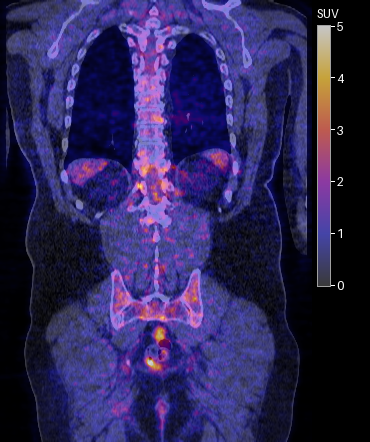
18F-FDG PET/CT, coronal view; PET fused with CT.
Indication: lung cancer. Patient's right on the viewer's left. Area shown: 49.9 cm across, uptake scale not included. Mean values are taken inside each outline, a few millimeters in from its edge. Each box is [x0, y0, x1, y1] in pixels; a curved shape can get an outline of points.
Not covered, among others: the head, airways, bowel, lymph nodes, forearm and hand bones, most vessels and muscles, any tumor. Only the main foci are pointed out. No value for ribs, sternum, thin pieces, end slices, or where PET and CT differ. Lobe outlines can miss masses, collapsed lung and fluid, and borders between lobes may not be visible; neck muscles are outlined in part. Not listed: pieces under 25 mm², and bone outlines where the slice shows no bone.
The plane lies in the back part of the trunk.
| Structure | Location | Uptake |
|---|---|---|
| liver | [68, 159, 105, 183] | SUVmean about 2.0 |
| left lower lobe | [170, 47, 229, 164] | SUVmean about 0.8 |
| right lower lobe | [65, 66, 132, 169] | SUVmean about 0.6 |
| left upper lobe | [178, 36, 215, 63] | SUVmean about 0.5 |
| right upper lobe | [79, 28, 129, 87] | SUVmean about 0.5 |
| spleen | [204, 150, 227, 168] | SUVmean about 2.4 |
| left deep back muscles | [160, 212, 206, 293] and [157, 0, 181, 25] | SUVmean about 1.0 |
| right deep back muscles | [103, 215, 153, 293] and [124, 0, 148, 23] | SUVmean about 1.0 |
| left gluteus maximus | [197, 298, 271, 441] | SUVmean about 0.7 |
| right gluteus maximus | [49, 302, 128, 441] | SUVmean about 0.7 |
| left gluteus medius | [202, 275, 227, 316] | SUVmean about 0.8 |
| right gluteus medius | [88, 279, 107, 312] | SUVmean about 0.8 |
| left ilium | [181, 268, 201, 327] | SUVmean about 2.2 |
| right ilium | [110, 270, 130, 329] | SUVmean about 1.9 |
| sacrum | [122, 290, 189, 325] | SUVmean about 1.9 |
| left scapula | outline 202,0 215,6 223,6 228,0 238,0 238,5 230,9 229,16 236,21 235,23 242,30 243,44 250,58 250,63 246,68 243,63 242,37 239,30 231,20 227,20 221,10 205,8 | SUVmean about 1.0 |
| right scapula | outline 80,0 98,0 98,3 89,3 83,6 78,14 65,24 57,41 55,57 48,57 48,51 59,35 63,22 66,17 70,17 73,14 73,11 75,13 79,10 | SUVmean about 1.2 |
| vertebrae (parts of 17 levels) | [149, 7, 156, 14] and [145, 19, 158, 27] and [129, 24, 149, 40] and [154, 26, 174, 42] and [138, 39, 145, 51] and [155, 41, 163, 51] and [139, 56, 143, 72] and [155, 56, 158, 72] and [136, 75, 159, 91] and [136, 92, 161, 106] and [136, 109, 162, 123] and [136, 125, 163, 139] and [138, 142, 163, 160] and [154, 159, 165, 173] and [138, 161, 149, 175] and [161, 178, 167, 192] and [140, 182, 146, 194] and [138, 197, 147, 211] and [146, 197, 173, 226] and [127, 206, 133, 211] and [166, 215, 170, 226] and [140, 219, 144, 224] and [153, 227, 158, 241] and [155, 247, 157, 259] and [154, 264, 157, 276] and [155, 281, 157, 287] | SUVmean about 1.7 |
| right ribs | [118, 24, 129, 33] and [87, 30, 99, 42] and [128, 37, 134, 46] and [77, 49, 85, 59] and [132, 52, 137, 63] and [72, 64, 78, 76] and [133, 69, 137, 81] and [68, 81, 74, 91] and [135, 88, 136, 95] and [66, 97, 72, 108] and [65, 116, 70, 128] and [62, 139, 67, 151] and [134, 159, 135, 164] and [61, 170, 67, 181] and [132, 184, 137, 192] and [76, 199, 82, 207] and [96, 212, 102, 216] | - |
| left ribs | [174, 26, 189, 33] and [199, 32, 215, 44] and [168, 41, 174, 48] and [216, 49, 223, 59] and [160, 54, 167, 65] and [220, 64, 227, 74] and [159, 69, 164, 81] and [224, 81, 231, 89] and [161, 86, 162, 96] and [225, 96, 231, 106] and [227, 114, 231, 124] and [230, 133, 234, 147] and [232, 161, 236, 173] and [167, 161, 169, 168] and [169, 184, 173, 190] and [225, 191, 231, 201] and [218, 208, 220, 211] | - |
There is also increased uptake at [147, 360, 154, 366] and [157, 330, 161, 338] (brightest of these: peak over SUV 5, where the scale ends), outside the named organs.